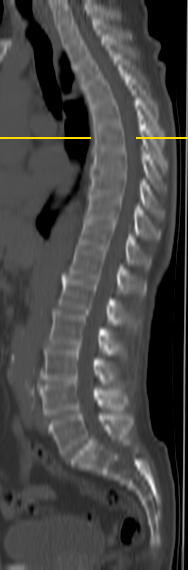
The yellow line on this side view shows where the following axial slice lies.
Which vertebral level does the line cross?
The slice is at T7.
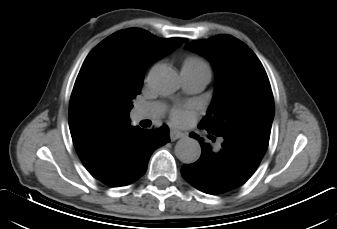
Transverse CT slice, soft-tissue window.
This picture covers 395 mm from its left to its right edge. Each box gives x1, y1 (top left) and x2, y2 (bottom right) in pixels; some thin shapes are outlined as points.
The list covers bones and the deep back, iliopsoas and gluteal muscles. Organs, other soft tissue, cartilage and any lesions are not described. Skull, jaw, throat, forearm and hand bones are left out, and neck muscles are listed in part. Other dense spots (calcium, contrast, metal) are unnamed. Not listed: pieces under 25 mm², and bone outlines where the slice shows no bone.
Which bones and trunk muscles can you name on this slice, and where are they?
| Structure | Location |
|---|---|
| part of T6 | x1=159 y1=200 x2=163 y2=210 |
| T7 vertebra | x1=148 y1=150 x2=175 y2=181 and x1=133 y1=186 x2=191 y2=200 |
| left 4th rib | outline 259,57 264,60 272,74 277,89 277,100 273,95 267,73 |
| left 5th rib | x1=268 y1=127 x2=277 y2=153 |
| left 6th rib | outline 263,166 264,171 258,181 248,192 240,195 245,183 |
| left 7th rib | x1=191 y1=190 x2=214 y2=203 |
| right 4th rib | outline 83,55 85,55 84,58 76,74 70,94 66,99 68,81 |
| right 5th rib | x1=62 y1=125 x2=71 y2=152 |
| right 6th rib | x1=76 y1=166 x2=95 y2=189 |
| right 7th rib | x1=110 y1=186 x2=131 y2=195 |
| sternum | x1=164 y1=26 x2=197 y2=38 |
| left scapula | outline 300,135 306,139 304,146 293,157 286,168 265,182 267,177 280,171 289,161 293,153 295,141 |
| right scapula | outline 42,147 46,147 49,150 64,177 86,187 88,191 63,178 51,161 39,157 37,152 |
| left deep back muscles | x1=167 y1=197 x2=198 y2=211 |
| right deep back muscles | x1=128 y1=195 x2=157 y2=210 |